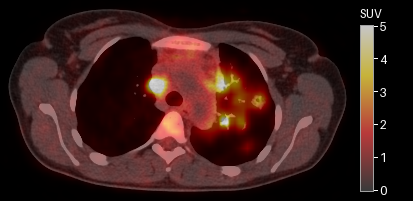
18F-FDG PET/CT, transverse slice; fused image.
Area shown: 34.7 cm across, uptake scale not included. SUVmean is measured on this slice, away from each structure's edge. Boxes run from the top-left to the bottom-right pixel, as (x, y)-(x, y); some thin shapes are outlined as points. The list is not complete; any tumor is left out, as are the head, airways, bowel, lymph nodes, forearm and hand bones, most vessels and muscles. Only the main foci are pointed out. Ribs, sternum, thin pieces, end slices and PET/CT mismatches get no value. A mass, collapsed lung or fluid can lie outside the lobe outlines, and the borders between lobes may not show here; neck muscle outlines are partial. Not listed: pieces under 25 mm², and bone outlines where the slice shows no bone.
The slice passes through the chest.
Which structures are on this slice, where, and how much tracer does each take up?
Outlined structures:
Lower lobe of the left lung: (193, 141)-(236, 165)
Upper lobe of the left lung: (191, 44)-(274, 163); mean SUV 0.6
Upper lobe of the right lung: (76, 38)-(162, 154); mean SUV 0.4
Aorta: (174, 60)-(215, 128); mean SUV 1.2
Left paraspinal muscles: (173, 157)-(204, 179); mean SUV 0.5
Right paraspinal muscles: (131, 152)-(164, 176); mean SUV 0.7
Left scapula: (272, 116)-(311, 171)
Right scapula: outline (43, 103) (52, 107) (63, 143) (77, 161) (77, 164) (74, 163) (62, 146) (53, 118) (40, 109) (40, 105)
Sternum: (155, 36)-(208, 50)
Vertebra: (154, 113)-(183, 142) and (152, 146)-(183, 162); mean SUV 2.3
Right ribs: (94, 38)-(118, 62) and (71, 91)-(76, 110) and (72, 131)-(81, 146) and (135, 137)-(153, 150) and (91, 154)-(107, 163)
Left ribs: (251, 54)-(267, 80) and (276, 106)-(279, 130) and (257, 146)-(269, 162) and (222, 166)-(238, 174)
There is a focus of increased uptake in the chest, near the midline, next to the upper lobe of the right lung (peak above the display maximum of SUV 5), at (146, 76)-(167, 97). Focal uptake in the left lung field, in or next to the upper lobe of the left lung, at (210, 69)-(244, 104): peak above the display maximum of SUV 5. There is a focus of increased uptake in the left lung field, in or next to the upper lobe of the left lung (peak above the display maximum of SUV 5), at (217, 112)-(244, 127). Focal uptake in the left lung field, in or next to the upper lobe of the left lung, at (252, 94)-(264, 106): SUV up to 3.4 here.